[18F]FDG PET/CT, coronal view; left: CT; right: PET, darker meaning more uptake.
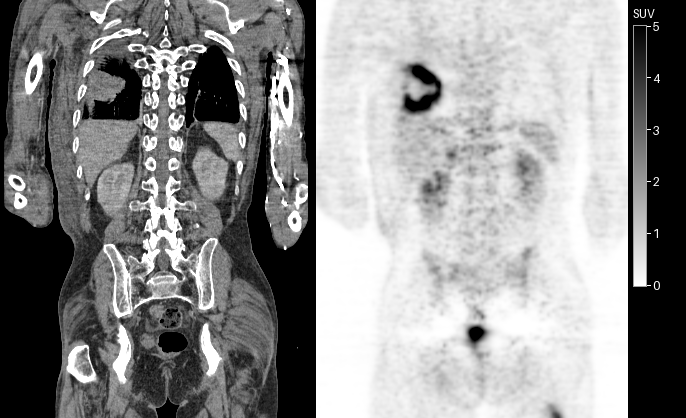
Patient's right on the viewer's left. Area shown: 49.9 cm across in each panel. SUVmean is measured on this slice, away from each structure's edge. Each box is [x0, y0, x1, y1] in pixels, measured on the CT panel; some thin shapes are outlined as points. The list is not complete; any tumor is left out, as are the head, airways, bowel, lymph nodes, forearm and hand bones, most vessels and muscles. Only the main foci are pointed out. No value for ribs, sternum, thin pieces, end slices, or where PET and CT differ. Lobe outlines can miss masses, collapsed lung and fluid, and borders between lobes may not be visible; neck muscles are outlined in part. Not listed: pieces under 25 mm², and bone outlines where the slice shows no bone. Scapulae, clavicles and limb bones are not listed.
The plane lies in the back part of the trunk.
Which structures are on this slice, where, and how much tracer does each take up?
The left kidney is at [192, 149, 228, 199], mean SUV 2.0. Right kidney, [96, 162, 133, 215], mean SUV 2.0. Liver [80, 120, 137, 185]: mean SUV 1.3. Lower lobe of the left lung, [185, 46, 238, 125], mean SUV 0.5. The lower lobe of the right lung is at [82, 44, 140, 119] and [94, 99, 102, 101], mean SUV 0.6. Spleen [204, 122, 238, 160]: mean SUV 1.4. Left paraspinal muscles, [169, 0, 191, 44] and [183, 231, 198, 236], mean SUV 0.5. The right paraspinal muscles are at [140, 0, 162, 43], mean SUV 0.6. Left gluteus maximus, [227, 278, 271, 350] and [229, 372, 250, 401] and [202, 384, 206, 386], mean SUV 0.3. Right gluteus maximus [65, 297, 82, 328]: mean SUV 0.3. Left gluteus medius, [213, 247, 231, 309], mean SUV 0.6. Right gluteus medius [91, 252, 111, 307]: mean SUV 0.5. Left pelvic bone [196, 237, 217, 309] and [200, 323, 220, 375]: mean SUV 1.0. The right pelvic bone is at [103, 244, 129, 317] and [112, 325, 129, 383], mean SUV 1.0. Sacrum [127, 253, 199, 311]: mean SUV 1.0. Vertebrae (parts of 15 levels), [164, 0, 168, 5] and [165, 10, 167, 18] and [163, 25, 167, 35] and [143, 32, 147, 35] and [159, 38, 170, 47] and [143, 45, 187, 63] and [147, 63, 162, 75] and [166, 64, 182, 78] and [152, 75, 159, 89] and [168, 76, 179, 90] and [152, 92, 157, 108] and [168, 93, 174, 108] and [151, 113, 156, 129] and [169, 113, 175, 129] and [148, 137, 156, 149] and [169, 137, 176, 149] and [145, 158, 154, 170] and [169, 158, 178, 169] and [166, 176, 179, 195] and [141, 177, 156, 195] and outline 150,196 154,206 162,210 167,206 169,208 171,196 179,203 192,201 195,208 176,208 172,215 171,229 167,218 161,213 156,220 156,226 153,227 149,209 132,209 129,206 131,201 146,201 and outline 174,218 176,218 181,227 181,229 177,229 174,232 176,239 174,247 171,247 169,240 165,236 160,236 156,240 154,247 151,247 149,241 151,232 144,230 146,220 150,220 151,232 156,235 158,230 171,233 174,226 and [193, 223, 198, 227] and outline 178,238 182,240 184,249 177,251 172,260 171,256 166,250 167,248 168,250 175,250 and outline 145,239 147,240 148,249 151,252 153,250 158,250 152,259 150,259 147,255 148,250 143,247 143,240, mean SUV 1.1. Right ribs at [104, 19, 120, 28] and outline 139,28 139,33 130,33 129,35 121,35 120,37 116,35 108,37 90,52 97,38 111,36 122,29 133,31 and [129, 43, 143, 50] and [135, 58, 146, 67] and [83, 61, 93, 76] and [143, 74, 150, 85] and [77, 84, 85, 100] and [144, 92, 150, 104] and [73, 110, 79, 127] and [143, 114, 149, 126] and [143, 136, 148, 147] and [73, 137, 76, 151] and [77, 166, 81, 177] and [85, 193, 88, 199]. Left ribs: outline 206,31 212,31 226,38 231,44 232,52 219,41 204,35 and [188, 44, 205, 52] and [228, 58, 240, 74] and [182, 60, 194, 69] and [180, 76, 187, 86] and [235, 81, 243, 97] and [177, 93, 183, 103] and [240, 104, 246, 119] and [176, 115, 183, 129] and [239, 132, 243, 146] and [177, 136, 181, 150] and [238, 161, 241, 172] and [235, 186, 238, 193].
Increased uptake in the chest, right of the midline, next to the lower lobe of the right lung covers [85, 63, 125, 111] (peak above the display maximum of SUV 5).
There is also increased uptake at [152, 326, 167, 341] (peak above the display maximum of SUV 5).